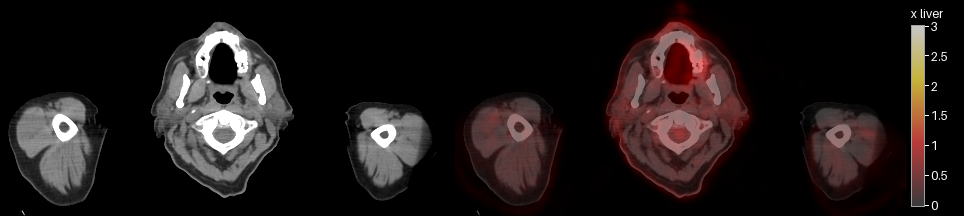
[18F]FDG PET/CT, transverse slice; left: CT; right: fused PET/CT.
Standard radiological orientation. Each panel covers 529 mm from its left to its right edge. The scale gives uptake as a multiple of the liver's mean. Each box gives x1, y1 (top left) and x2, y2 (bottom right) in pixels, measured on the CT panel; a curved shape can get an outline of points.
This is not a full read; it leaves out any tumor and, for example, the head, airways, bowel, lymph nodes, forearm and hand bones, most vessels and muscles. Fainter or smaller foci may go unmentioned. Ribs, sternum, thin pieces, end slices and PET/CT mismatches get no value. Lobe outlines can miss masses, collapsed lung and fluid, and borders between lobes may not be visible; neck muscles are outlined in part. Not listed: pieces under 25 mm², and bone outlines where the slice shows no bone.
Level of the upper cervical spine.
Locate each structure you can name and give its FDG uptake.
The left humerus is at x1=372 y1=124 x2=395 y2=146, mean uptake 0.3 times the liver's. The right humerus is at x1=53 y1=114 x2=76 y2=140, mean uptake 0.3 times the liver's. The cervical vertebrae (parts of two levels) are at outline 221,111 256,123 255,127 242,135 236,145 223,153 212,147 204,134 194,127 202,117 and x1=219 y1=115 x2=228 y2=123, mean uptake 0.4 times the liver's.